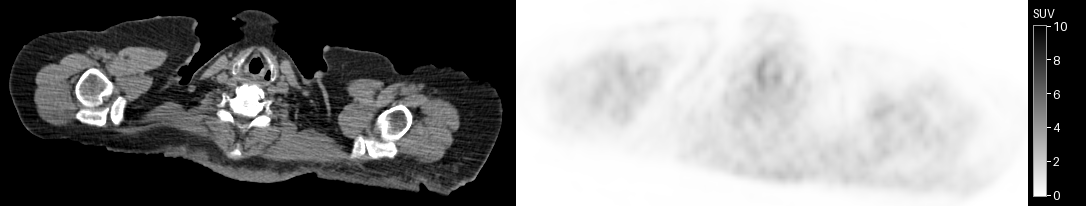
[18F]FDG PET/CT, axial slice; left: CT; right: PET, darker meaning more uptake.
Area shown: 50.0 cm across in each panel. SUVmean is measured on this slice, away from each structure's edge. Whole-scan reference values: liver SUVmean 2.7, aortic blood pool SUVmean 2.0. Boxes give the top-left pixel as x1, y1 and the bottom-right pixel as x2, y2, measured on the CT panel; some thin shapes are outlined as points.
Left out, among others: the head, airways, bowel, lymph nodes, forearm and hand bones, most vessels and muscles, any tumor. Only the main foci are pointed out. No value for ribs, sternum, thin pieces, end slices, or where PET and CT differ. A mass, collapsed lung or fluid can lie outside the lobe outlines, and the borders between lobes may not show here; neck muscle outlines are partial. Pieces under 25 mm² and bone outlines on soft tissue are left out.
Level of the lower cervical spine.
Structures:
Left deep back muscles (part): x1=246 y1=127 x2=273 y2=152; SUVmean 1.5
Right deep back muscles (part): x1=206 y1=119 x2=233 y2=146; SUVmean 1.4
Left clavicle: x1=351 y1=137 x2=365 y2=157
Right clavicle: x1=110 y1=98 x2=126 y2=123
Left humerus: x1=373 y1=105 x2=411 y2=143; SUVmean 1.5
Right humerus: x1=75 y1=68 x2=114 y2=109; SUVmean 1.7
Left scapula: x1=365 y1=133 x2=396 y2=158; SUVmean 1.5
Right scapula: x1=77 y1=105 x2=109 y2=126; SUVmean 1.3
Cervical vertebrae (parts of two levels): x1=218 y1=87 x2=271 y2=114 and x1=217 y1=110 x2=231 y2=120 and x1=252 y1=116 x2=270 y2=124; SUVmean 2.2